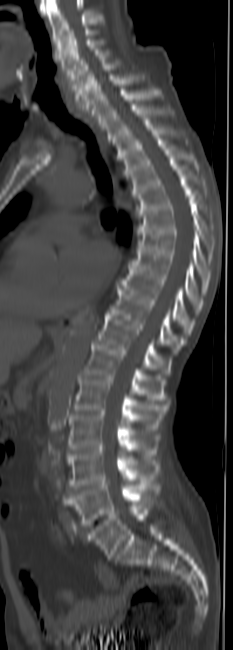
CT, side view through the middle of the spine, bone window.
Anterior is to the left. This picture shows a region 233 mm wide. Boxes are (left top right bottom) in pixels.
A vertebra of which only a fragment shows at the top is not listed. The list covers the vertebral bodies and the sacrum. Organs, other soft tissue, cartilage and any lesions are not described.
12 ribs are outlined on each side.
Levels are numbered from the top of the neck down, with 7 cervical, then 12 thoracic (whether or not they carry ribs), then lumbar. Counted this way, this spine has six lumbar vertebrae, the last being L6. Other ways of numbering can give other names.
The vertebral bodies shown are:
- C2: (46 0 69 39) (only partly shown)
- C3: (56 34 75 54)
- C4: (61 49 77 66)
- C5: (69 60 86 79)
- C6: (73 74 94 91)
- C7: (81 85 102 104)
- T1: (94 103 113 124)
- T2: (107 119 124 136)
- T3: (116 134 136 151)
- T4: (124 149 147 169)
- T5: (130 165 157 189)
- T6: (140 185 168 209)
- T7: (143 210 173 229)
- T8: (139 230 175 254)
- T9: (135 255 171 274)
- T10: (124 273 162 299)
- T11: (111 295 150 324)
- T12: (101 320 136 351)
- L1: (85 345 120 376)
- L2: (76 380 109 409)
- L3: (69 415 103 446)
- L4: (69 453 103 484)
- L5: (71 488 113 524)
- L6: (91 519 125 555)
- Sacrum and coccyx: (114 525 207 629)